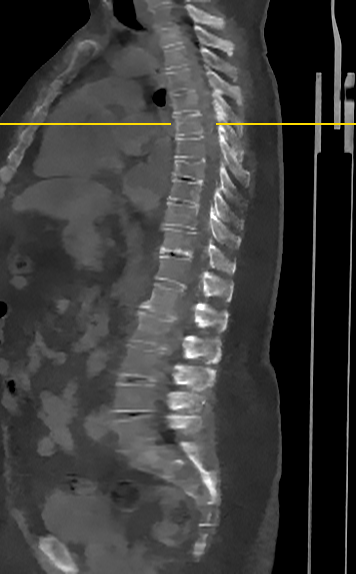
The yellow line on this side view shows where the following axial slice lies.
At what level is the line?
The line crosses the T6 vertebral body.
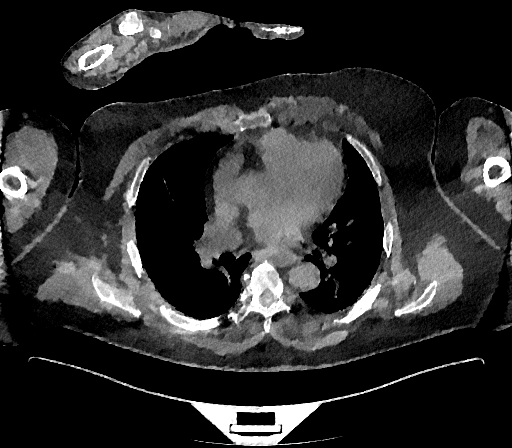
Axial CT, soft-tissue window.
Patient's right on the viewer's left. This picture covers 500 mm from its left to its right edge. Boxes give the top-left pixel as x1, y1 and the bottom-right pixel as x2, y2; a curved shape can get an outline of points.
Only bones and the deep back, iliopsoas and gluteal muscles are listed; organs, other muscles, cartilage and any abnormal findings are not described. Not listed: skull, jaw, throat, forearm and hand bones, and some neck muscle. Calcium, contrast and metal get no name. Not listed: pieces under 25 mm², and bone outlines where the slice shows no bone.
Anatomy:
- Part of T5: x1=264 y1=321 x2=271 y2=332
- T6 vertebra: x1=250 y1=264 x2=283 y2=298 and x1=236 y1=301 x2=289 y2=321
- Left 4th rib: outline 346,134 350,134 370,153 374,166 379,173 379,181 372,173 365,157 358,152
- Left 5th rib: x1=383 y1=220 x2=393 y2=256
- Left 6th rib: outline 378,284 380,284 379,290 364,312 348,323 337,321 353,313 363,296
- Right 4th rib: outline 147,156 150,156 150,159 140,179 136,198 133,203 129,204 127,194 131,189 138,167
- Right 5th rib: x1=127 y1=239 x2=140 y2=275
- Right 6th rib: outline 160,305 195,321 217,323 207,329 186,329 167,320 158,310 and x1=241 y1=290 x2=247 y2=301
- Sternum: x1=237 y1=113 x2=269 y2=128
- Left humerus: x1=484 y1=155 x2=510 y2=186
- Right humerus: x1=0 y1=166 x2=26 y2=197
- Left scapula: outline 433,282 436,284 435,294 429,303 413,311 396,314 401,308 417,301
- Right scapula: outline 93,276 108,284 120,301 134,305 139,314 132,314 122,307 101,300 93,286
- Left deep back muscles: x1=274 y1=314 x2=313 y2=338
- Right deep back muscles: x1=224 y1=316 x2=260 y2=340